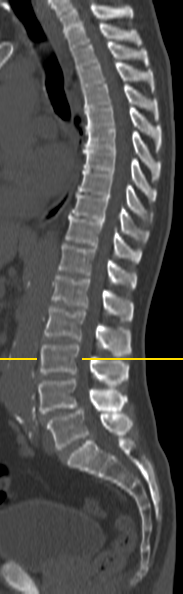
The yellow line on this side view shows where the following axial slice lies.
The line runs through the body of L3.
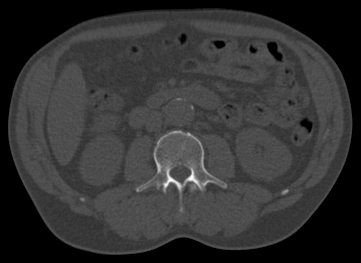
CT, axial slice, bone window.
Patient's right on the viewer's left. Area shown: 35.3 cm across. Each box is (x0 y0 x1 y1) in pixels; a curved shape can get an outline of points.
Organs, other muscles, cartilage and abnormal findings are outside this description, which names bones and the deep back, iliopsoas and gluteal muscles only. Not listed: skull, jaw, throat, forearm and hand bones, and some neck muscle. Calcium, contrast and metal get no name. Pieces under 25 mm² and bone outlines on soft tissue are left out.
Labeled structures:
Part of L2: (190 185 195 189)
L3 vertebra: (136 130 226 198)
Left deep back muscles: (189 190 254 232)
Right deep back muscles: (107 192 175 237)
Left psoas: (205 135 234 177)
Right psoas: (124 138 151 178)